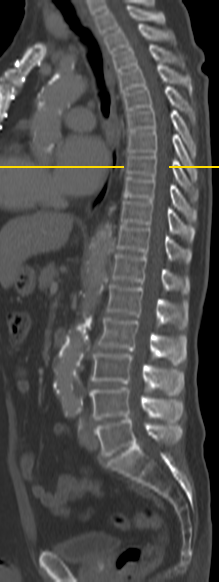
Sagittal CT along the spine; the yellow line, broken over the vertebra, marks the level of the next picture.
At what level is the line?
The line crosses the T8 vertebral body.
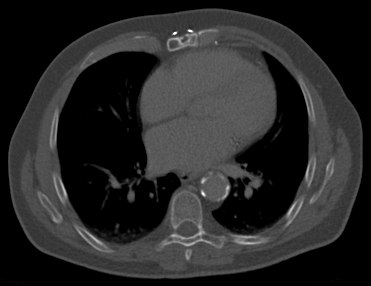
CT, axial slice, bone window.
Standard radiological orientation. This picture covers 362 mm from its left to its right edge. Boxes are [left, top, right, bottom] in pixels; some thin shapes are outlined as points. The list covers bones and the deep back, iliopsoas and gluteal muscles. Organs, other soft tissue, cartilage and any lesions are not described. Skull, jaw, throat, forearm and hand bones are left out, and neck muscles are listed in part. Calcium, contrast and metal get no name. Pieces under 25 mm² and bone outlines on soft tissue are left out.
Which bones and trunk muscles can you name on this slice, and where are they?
Anatomy:
- Part of T7: [186, 249, 191, 259]
- T8 vertebra: outline 182,191 191,192 198,198 201,228 220,238 223,241 221,246 198,240 191,245 167,243 156,250 156,244 175,232 188,238 199,231 191,220 184,220 173,228 170,220 172,201
- Left 5th rib: [299, 78, 314, 125]
- Left 6th rib: [306, 157, 315, 188]
- Left 7th rib: [284, 198, 302, 226]
- Left 8th rib: [230, 235, 266, 244] and [220, 235, 226, 240]
- Right 5th rib: [81, 55, 94, 68]
- Right 6th rib: [50, 110, 57, 149]
- Right 7th rib: [53, 174, 68, 205]
- Right 8th rib: [75, 226, 114, 251]
- Sternum: [166, 30, 198, 50]
- Left scapula: [310, 159, 334, 202]
- Right scapula: [38, 192, 61, 222]
- Left deep back muscles: [193, 244, 232, 262]
- Right deep back muscles: [141, 246, 183, 265]